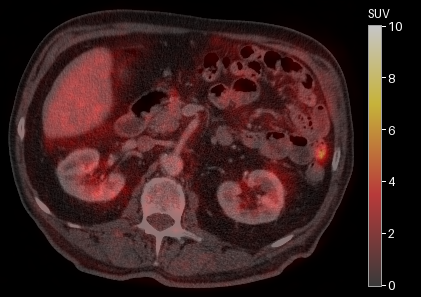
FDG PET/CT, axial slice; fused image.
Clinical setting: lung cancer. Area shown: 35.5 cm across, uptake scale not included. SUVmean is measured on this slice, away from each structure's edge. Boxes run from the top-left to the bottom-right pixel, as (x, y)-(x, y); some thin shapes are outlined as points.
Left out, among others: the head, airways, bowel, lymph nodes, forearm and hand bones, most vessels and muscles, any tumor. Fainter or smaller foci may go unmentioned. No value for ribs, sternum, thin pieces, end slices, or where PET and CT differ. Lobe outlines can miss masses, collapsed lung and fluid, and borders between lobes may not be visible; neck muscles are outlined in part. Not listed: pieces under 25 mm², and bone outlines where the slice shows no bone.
Abdominal level.
| Structure | Location | Uptake |
|---|---|---|
| left kidney | (216, 170)-(283, 224) | SUVmean 1.7, below the liver |
| right kidney | (56, 148)-(125, 201) | SUVmean 1.8, below the liver |
| liver | (43, 48)-(111, 136) | SUVmean 2.4 |
| pancreas | (149, 97)-(182, 132) | SUVmean 1.5, below the liver |
| aorta | (161, 154)-(182, 175) | SUVmean 1.7, below the liver |
| inferior vena cava | (138, 136)-(155, 150) | - |
| left deep back muscles | (163, 240)-(242, 273) | SUVmean 0.7 |
| right deep back muscles | (73, 233)-(151, 264) | SUVmean 0.5 |
| left psoas | (187, 194)-(194, 223) | - |
| right psoas | (124, 193)-(137, 216) | - |
| vertebra | outline (161, 177) (174, 180) (182, 188) (185, 204) (179, 226) (200, 239) (163, 235) (156, 255) (155, 234) (138, 225) (144, 219) (141, 206) (144, 185) | SUVmean 1.4 |
| right ribs | (18, 117)-(23, 136) and (35, 197)-(49, 212) | - |
| left ribs | (332, 147)-(339, 169) and (272, 234)-(292, 246) | - |
There is also increased uptake at (318, 149)-(324, 159) (peak SUV 5.4 in this picture), outside the named organs.